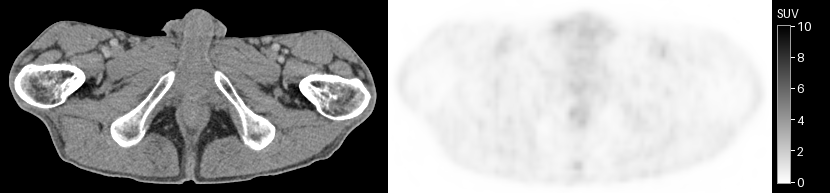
FDG PET/CT, transverse slice; left: CT; right: PET, darker meaning more uptake.
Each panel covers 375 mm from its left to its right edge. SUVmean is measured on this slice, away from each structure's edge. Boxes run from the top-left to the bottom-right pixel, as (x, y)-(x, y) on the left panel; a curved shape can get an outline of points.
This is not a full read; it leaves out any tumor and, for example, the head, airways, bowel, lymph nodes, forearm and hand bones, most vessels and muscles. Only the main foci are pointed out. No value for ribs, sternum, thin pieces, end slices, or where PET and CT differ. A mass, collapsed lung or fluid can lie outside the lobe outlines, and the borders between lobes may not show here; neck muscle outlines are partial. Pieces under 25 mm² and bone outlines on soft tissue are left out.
Pelvic level.
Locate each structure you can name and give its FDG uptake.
Left gluteus maximus (204, 124)-(339, 175): SUVmean 0.6. Right gluteus maximus, (56, 116)-(175, 174), SUVmean 0.6. The left iliopsoas is at (286, 59)-(308, 75), SUVmean 0.5. The right iliopsoas is at (76, 53)-(100, 69), SUVmean 0.6. Left inferior pubic (ischiopubic) ramus and ischium outline (215, 72) (228, 79) (250, 112) (274, 127) (268, 145) (253, 149) (244, 141) (240, 116) (216, 85): SUVmean 0.8. Right inferior pubic (ischiopubic) ramus and ischium outline (169, 72) (174, 73) (171, 85) (146, 115) (145, 131) (140, 140) (134, 145) (120, 145) (110, 132) (113, 122) (139, 106): SUVmean 0.8. Left femur, (299, 74)-(369, 120), SUVmean 0.3. The right femur is at (15, 64)-(85, 107), SUVmean 0.3.